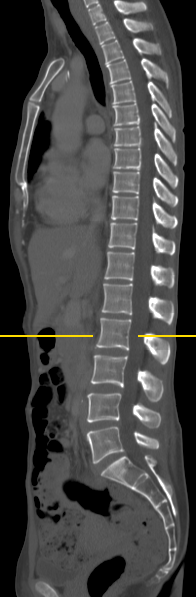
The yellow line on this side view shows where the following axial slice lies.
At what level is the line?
Level: L2.
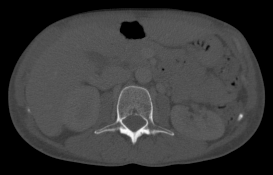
Axial CT, bone window.
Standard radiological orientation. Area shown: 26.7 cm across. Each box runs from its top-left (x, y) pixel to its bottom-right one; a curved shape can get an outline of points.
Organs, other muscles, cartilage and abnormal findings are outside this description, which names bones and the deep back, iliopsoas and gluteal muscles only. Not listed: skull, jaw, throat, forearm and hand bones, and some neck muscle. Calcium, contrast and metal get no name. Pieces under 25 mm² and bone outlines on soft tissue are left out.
L2 vertebra at outline (126, 86) (148, 90) (153, 106) (151, 119) (173, 134) (162, 131) (143, 133) (132, 143) (131, 137) (119, 129) (95, 133) (95, 130) (117, 120) (118, 95). Left deep back muscles: (137, 135) to (197, 162). Right deep back muscles: (69, 135) to (130, 160). Left psoas at (157, 95) to (168, 122). Right psoas: (100, 94) to (113, 122).